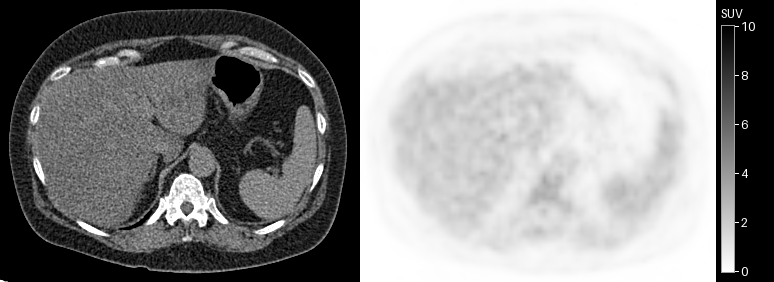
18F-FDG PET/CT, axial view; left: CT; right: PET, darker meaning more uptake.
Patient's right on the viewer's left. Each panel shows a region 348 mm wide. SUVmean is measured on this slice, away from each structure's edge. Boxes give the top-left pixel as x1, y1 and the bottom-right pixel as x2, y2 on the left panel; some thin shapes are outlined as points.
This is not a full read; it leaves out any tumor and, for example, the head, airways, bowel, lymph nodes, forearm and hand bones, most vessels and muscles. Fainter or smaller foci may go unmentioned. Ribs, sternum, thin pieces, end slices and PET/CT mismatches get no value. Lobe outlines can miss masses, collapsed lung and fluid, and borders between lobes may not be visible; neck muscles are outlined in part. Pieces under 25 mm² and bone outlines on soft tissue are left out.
Abdominal level.
On this slice:
- Right adrenal gland: x1=149 y1=157 x2=157 y2=180
- Liver: x1=38 y1=58 x2=214 y2=226; SUVmean 1.9
- Spleen: x1=239 y1=106 x2=315 y2=219; SUVmean 2.0, similar to the liver
- Stomach: x1=209 y1=53 x2=263 y2=119; SUVmean 0.4, well below the liver
- Aorta: x1=189 y1=149 x2=215 y2=176; SUVmean 1.6, below the liver
- Inferior vena cava: x1=153 y1=143 x2=168 y2=154
- Portal and splenic vein: x1=141 y1=95 x2=155 y2=119 and x1=264 y1=141 x2=277 y2=151
- Left deep back muscles: x1=192 y1=224 x2=251 y2=248; SUVmean 1.4
- Right deep back muscles: x1=122 y1=223 x2=181 y2=249; SUVmean 1.4
- Vertebra: x1=165 y1=173 x2=206 y2=225; SUVmean 2.5
- Right ribs: x1=52 y1=67 x2=69 y2=79 and x1=32 y1=106 x2=38 y2=122 and x1=34 y1=158 x2=43 y2=182 and x1=146 y1=199 x2=165 y2=223 and x1=77 y1=221 x2=104 y2=234
- Left ribs: x1=298 y1=70 x2=312 y2=85 and x1=318 y1=113 x2=325 y2=131 and x1=310 y1=164 x2=323 y2=189 and x1=207 y1=199 x2=228 y2=223 and x1=256 y1=220 x2=283 y2=233